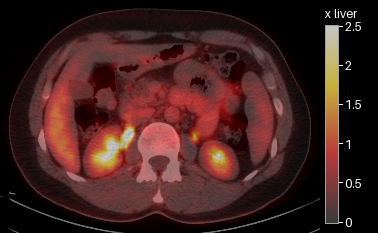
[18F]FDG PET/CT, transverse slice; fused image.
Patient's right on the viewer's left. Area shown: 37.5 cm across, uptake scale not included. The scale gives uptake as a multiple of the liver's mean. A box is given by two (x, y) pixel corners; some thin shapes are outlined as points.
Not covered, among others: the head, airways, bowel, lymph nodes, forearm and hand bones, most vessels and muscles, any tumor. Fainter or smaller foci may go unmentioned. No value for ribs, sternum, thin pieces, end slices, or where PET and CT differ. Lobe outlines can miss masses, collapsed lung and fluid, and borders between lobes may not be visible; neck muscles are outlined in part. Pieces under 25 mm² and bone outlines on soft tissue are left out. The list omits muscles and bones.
Abdomen.
Gallbladder, (69, 80)-(91, 98), mean uptake 0.4 times the liver's. Left kidney, (198, 140)-(238, 178), mean uptake 1.0 times the liver's. Right kidney, (83, 126)-(122, 175), mean uptake 1.4 times the liver's. Liver, outline (97, 42) (167, 44) (148, 56) (131, 61) (95, 61) (86, 80) (68, 81) (69, 94) (73, 100) (73, 121) (76, 126) (80, 165) (77, 171) (73, 171) (61, 165) (50, 151) (46, 140) (45, 111) (56, 80) (73, 54) (83, 44), mean uptake on this slice 0.7 times the whole liver's mean. The pancreas is at (131, 79)-(154, 105), mean uptake 0.5 times the liver's. The spleen is at (242, 72)-(273, 164), mean uptake 0.5 times the liver's. Stomach, (118, 43)-(194, 79), mean uptake 0.4 times the liver's. The aorta is at (164, 107)-(178, 121). The inferior vena cava is at (132, 108)-(153, 123).
Increased uptake in or close to the left kidney lies at (214, 152)-(221, 160); peak over 2.5 x liver, where the scale ends. Increased uptake in or close to the right kidney lies at (98, 128)-(133, 162); peak over 2.5 x liver, where the scale ends.